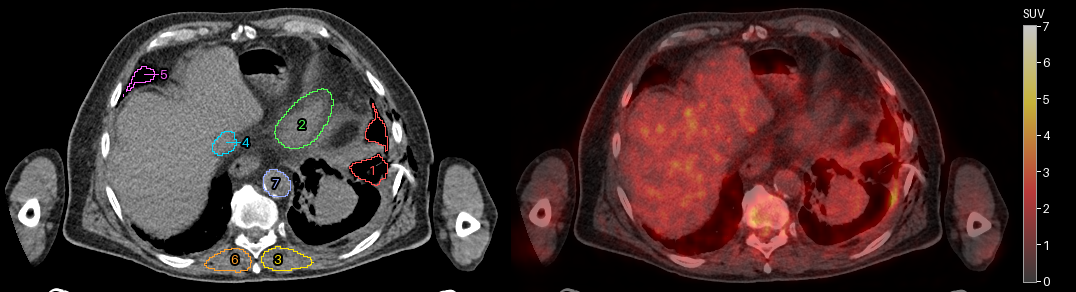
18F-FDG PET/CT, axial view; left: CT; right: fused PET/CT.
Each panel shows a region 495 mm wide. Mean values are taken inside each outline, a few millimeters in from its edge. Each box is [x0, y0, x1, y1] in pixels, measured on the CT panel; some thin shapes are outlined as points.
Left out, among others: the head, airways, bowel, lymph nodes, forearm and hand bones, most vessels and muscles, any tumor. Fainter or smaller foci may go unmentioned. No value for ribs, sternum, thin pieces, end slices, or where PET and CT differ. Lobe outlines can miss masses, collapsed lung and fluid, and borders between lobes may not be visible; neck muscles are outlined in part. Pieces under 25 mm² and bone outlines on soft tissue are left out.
Level of the lung bases and upper abdomen.
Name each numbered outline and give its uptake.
1: left upper lobe
2: myocardium, SUVmean 1.2
3: left deep back muscles, SUVmean 1.0
4: inferior vena cava, SUVmean 1.6
5: right middle lobe
6: right deep back muscles, SUVmean 1.1
7: aorta, SUVmean 1.5
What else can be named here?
Liver: [111, 46, 262, 236]; SUVmean 2.2
Left lower lobe: outline 356,182 369,184 378,194 377,206 363,225 317,244 304,241 294,232 288,218 291,207 309,224 313,223 313,228 331,226 347,219 360,198 352,186 and outline 309,159 314,161 320,159 339,173 338,176 334,172 326,172 321,166 313,166 314,172 319,176 314,193 310,187 308,190 306,188 308,175 303,174 301,170 and [293, 194, 299, 207] and [309, 205, 314, 213]; SUVmean 1.1
Right lower lobe: outline 224,174 231,186 230,218 216,241 202,250 188,253 171,253 152,244 152,240 163,242 191,228 208,204 212,180 and [134, 226, 150, 239]; SUVmean 1.3
Stomach: [238, 46, 287, 93]; SUVmean 1.2
Left humerus: [456, 212, 479, 237]; SUVmean 0.9
Right humerus: [18, 198, 39, 227]; SUVmean 1.3
Vertebrae (parts of three levels): outline 246,185 276,205 276,219 273,222 271,212 266,210 265,204 261,208 257,202 240,202 239,199 232,204 235,192 and [235, 214, 268, 228] and [260, 231, 274, 241] and [235, 239, 276, 256] and [254, 263, 259, 272]
Right ribs: [111, 85, 120, 105] and [103, 134, 108, 156] and [107, 188, 122, 219] and [160, 256, 193, 267]
Left ribs: [368, 72, 384, 95] and [392, 123, 400, 142] and [394, 168, 404, 195] and [278, 224, 283, 235] and [340, 233, 377, 258]
There is a focus of increased uptake in the chest, left of the midline, next to the left lower lobe and the left upper lobe (peak SUV 4.4 in this picture), at [376, 173, 386, 210]. There is a focus of increased uptake in the chest, left of the midline, next to the left upper lobe (peak SUV 3.1 in this picture), at [371, 137, 384, 155].